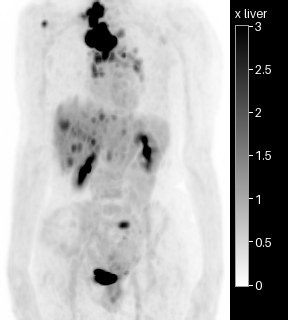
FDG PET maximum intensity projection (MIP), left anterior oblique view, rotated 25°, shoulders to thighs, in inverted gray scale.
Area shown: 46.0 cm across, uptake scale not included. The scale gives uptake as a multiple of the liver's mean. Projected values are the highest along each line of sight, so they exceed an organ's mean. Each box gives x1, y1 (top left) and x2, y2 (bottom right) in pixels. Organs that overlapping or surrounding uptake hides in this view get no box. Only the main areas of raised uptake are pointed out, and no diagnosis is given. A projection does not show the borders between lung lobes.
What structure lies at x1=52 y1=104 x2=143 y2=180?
Liver, projected value about 1.2 x the liver's mean.
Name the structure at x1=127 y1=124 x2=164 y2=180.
Left kidney, peak over 3 x liver, where the scale ends.
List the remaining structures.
Urinary bladder: x1=91 y1=264 x2=128 y2=288; peak over 3 x liver, where the scale ends
Right kidney: x1=68 y1=149 x2=101 y2=193; peak over 3 x liver, where the scale ends
Heart: x1=83 y1=67 x2=139 y2=118; peak uptake 1.5 times the liver's mean
Increased uptake in the chest, near the midline covers x1=80 y1=0 x2=119 y2=63 (peak over 3 x liver, where the scale ends). There is a focus of increased uptake over the sacrum (peak over 3 x liver, where the scale ends), at x1=118 y1=222 x2=129 y2=228. There is a focus of increased uptake over the liver (peak uptake 2.3 times the liver's mean), at x1=61 y1=123 x2=67 y2=129. A focus of increased uptake lies in the chest, right of the midline, at x1=90 y1=64 x2=105 y2=78; peak uptake 2.2 times the liver's mean. There is a focus of increased uptake in the left lung field, in or next to the left upper lobe (peak uptake 2.0 times the liver's mean), at x1=132 y1=64 x2=139 y2=72. There is a focus of increased uptake in the chest, near the midline (peak uptake 1.8 times the liver's mean), at x1=118 y1=29 x2=123 y2=38.